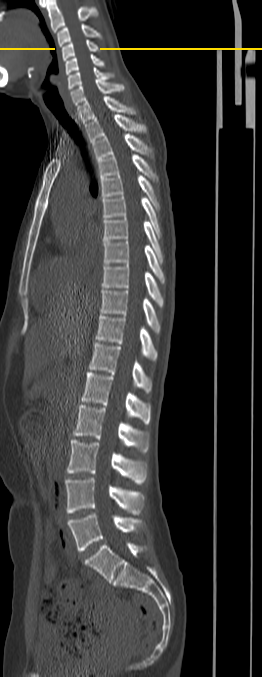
The yellow line on this side view shows where the following axial slice lies.
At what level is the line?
The line runs through the body of C4.
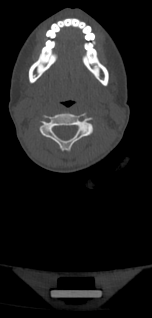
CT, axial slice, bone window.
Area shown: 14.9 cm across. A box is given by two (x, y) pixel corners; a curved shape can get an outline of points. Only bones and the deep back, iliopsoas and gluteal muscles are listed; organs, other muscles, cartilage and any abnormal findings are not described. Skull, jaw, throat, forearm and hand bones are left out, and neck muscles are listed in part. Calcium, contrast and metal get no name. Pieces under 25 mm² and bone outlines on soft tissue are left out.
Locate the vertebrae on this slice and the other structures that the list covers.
C4: (40, 113)-(91, 149)